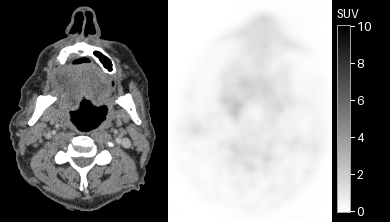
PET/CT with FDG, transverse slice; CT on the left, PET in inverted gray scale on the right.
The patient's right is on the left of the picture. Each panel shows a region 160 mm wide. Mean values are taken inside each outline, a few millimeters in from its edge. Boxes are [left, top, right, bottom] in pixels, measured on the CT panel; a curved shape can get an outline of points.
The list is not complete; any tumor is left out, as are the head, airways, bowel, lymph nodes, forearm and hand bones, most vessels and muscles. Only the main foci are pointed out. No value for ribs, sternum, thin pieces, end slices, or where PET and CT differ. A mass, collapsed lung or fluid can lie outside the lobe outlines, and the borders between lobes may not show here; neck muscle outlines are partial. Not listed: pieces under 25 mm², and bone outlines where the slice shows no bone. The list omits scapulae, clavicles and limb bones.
Level of the middle cervical spine.
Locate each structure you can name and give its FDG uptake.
Cervical vertebrae (parts of two levels): [72, 136, 91, 145] and outline 69,145 79,154 70,157 79,168 95,162 97,154 102,151 110,154 110,161 104,164 98,161 93,163 85,174 87,185 81,190 79,171 68,161 56,161 56,154 59,151 67,153 and [83, 145, 96, 156]